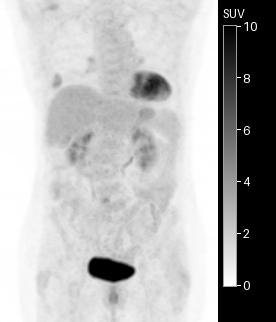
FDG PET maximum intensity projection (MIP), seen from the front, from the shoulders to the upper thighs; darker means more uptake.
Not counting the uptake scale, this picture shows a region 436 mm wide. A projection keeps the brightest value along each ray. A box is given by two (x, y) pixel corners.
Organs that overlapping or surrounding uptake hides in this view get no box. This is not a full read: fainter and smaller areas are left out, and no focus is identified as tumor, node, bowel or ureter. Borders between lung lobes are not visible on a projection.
Heart, (97, 63)-(171, 106), SUV up to 9.1 here. Liver, (45, 85)-(151, 147), around SUV 2.8 as projected. The spleen is at (132, 106)-(181, 142), around SUV 2.0 as projected. The left kidney is at (126, 122)-(161, 175), SUV up to 4.9 here. Right kidney (62, 125)-(98, 171): SUV up to 5.7 here. Bladder, (85, 255)-(136, 285), peak above the display maximum of SUV 10.
There is a focus of increased uptake in the chest, right of the midline (SUV up to 4.0 here), at (53, 78)-(60, 87).
Further increased uptake at (109, 291)-(117, 301) (SUV up to 4.6 here) lies outside the named organs, though on this projection it may overlap them.